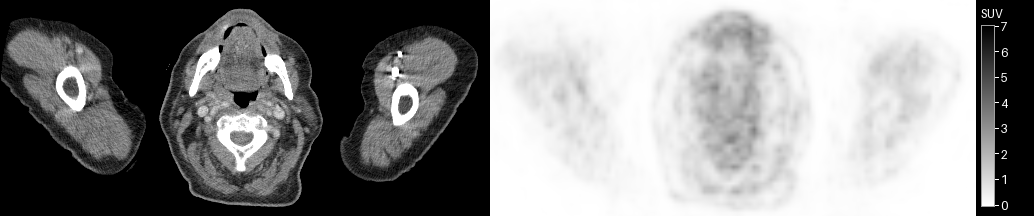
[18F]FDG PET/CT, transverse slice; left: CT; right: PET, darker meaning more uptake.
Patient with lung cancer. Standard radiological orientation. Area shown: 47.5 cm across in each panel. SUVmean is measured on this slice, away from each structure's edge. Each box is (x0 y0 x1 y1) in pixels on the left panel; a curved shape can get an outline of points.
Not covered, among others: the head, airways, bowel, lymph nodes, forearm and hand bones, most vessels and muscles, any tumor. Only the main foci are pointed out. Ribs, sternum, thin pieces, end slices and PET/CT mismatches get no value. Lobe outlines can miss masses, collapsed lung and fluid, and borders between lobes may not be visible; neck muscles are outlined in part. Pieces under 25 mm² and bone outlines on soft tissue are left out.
Level of the upper cervical spine.
The left humerus is at (391 81 418 125), mean SUV 0.7. Right humerus (56 65 85 110): mean SUV 1.0. Cervical vertebra (217 114 267 170): mean SUV 2.1.